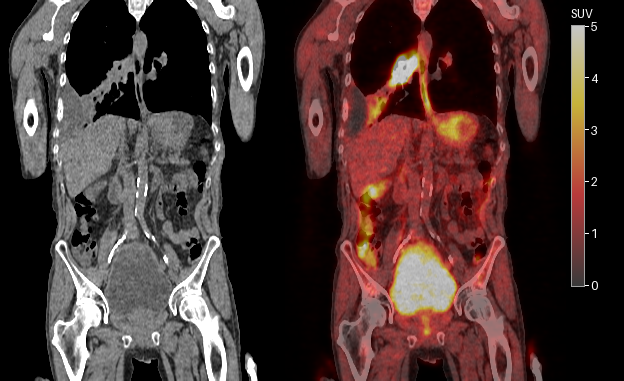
FDG PET/CT, coronal reformat; CT on the left, PET fused with CT on the right.
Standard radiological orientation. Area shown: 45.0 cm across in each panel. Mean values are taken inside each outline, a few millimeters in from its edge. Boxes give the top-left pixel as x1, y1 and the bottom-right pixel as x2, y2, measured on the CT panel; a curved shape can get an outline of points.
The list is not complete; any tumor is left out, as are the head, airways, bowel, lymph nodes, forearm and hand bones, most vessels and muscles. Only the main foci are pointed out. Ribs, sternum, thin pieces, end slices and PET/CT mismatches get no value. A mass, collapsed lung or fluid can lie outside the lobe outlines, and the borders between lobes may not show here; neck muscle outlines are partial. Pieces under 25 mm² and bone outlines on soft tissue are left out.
The plane lies in the middle of the trunk.
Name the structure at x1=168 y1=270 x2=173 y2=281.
Left iliac vein.
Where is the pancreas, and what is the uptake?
At x1=168 y1=156 x2=189 y2=164; SUVmean 1.1.
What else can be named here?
Left upper lobe: x1=140 y1=0 x2=209 y2=78; SUVmean 0.2
Aorta: x1=135 y1=139 x2=147 y2=215 and x1=133 y1=34 x2=147 y2=59; SUVmean 1.2
Right adrenal gland: x1=114 y1=133 x2=124 y2=159
Spleen: x1=200 y1=150 x2=207 y2=157
Right ribs: x1=71 y1=11 x2=78 y2=22 and x1=64 y1=32 x2=68 y2=42 and x1=60 y1=53 x2=65 y2=61 and x1=60 y1=73 x2=64 y2=85 and x1=57 y1=98 x2=62 y2=119 and x1=54 y1=130 x2=58 y2=136 and x1=54 y1=145 x2=56 y2=153 and x1=60 y1=182 x2=63 y2=190
Left scapula: x1=207 y1=0 x2=233 y2=18; SUVmean 1.0
Right lower lobe: outline 130,36 132,44 126,44 122,48 118,48 101,64 100,80 98,83 94,83 89,93 78,95 72,87 69,87 67,76 69,73 96,56 120,47 124,39 and x1=97 y1=75 x2=138 y2=119; SUVmean 0.4
Left ilium and acetabulum: outline 212,235 217,236 218,245 211,251 207,259 199,287 200,294 198,296 187,296 182,301 177,301 175,304 176,312 173,314 168,303 170,295 176,285 185,280 197,266 206,249 208,238; SUVmean 1.2
Left femur: x1=179 y1=295 x2=225 y2=380; SUVmean 0.6
Right humerus: x1=23 y1=99 x2=37 y2=136; SUVmean 0.7
Liver: x1=60 y1=114 x2=123 y2=196 and x1=128 y1=120 x2=136 y2=130; SUVmean 1.5
Pulmonary artery: x1=161 y1=53 x2=167 y2=65
Right inferior pubic (ischiopubic) ramus: x1=121 y1=336 x2=130 y2=346
Vertebrae (parts of two levels): x1=128 y1=0 x2=145 y2=12 and x1=131 y1=13 x2=142 y2=20; SUVmean 1.7
Right kidney: x1=93 y1=180 x2=106 y2=190
Right scapula: outline 49,0 69,1 65,1 56,11 52,24 51,40 44,40 43,34 51,29 51,21 56,8 54,2; SUVmean 1.1
Stomach: x1=148 y1=111 x2=193 y2=149; SUVmean 2.5
Right femur: x1=52 y1=302 x2=100 y2=380; SUVmean 0.5
Left iliac artery: outline 139,216 143,216 145,224 157,245 150,237 145,234 139,222 and x1=161 y1=250 x2=167 y2=262
Right common iliac vein: x1=126 y1=225 x2=129 y2=228
Left gluteus medius: x1=213 y1=253 x2=226 y2=299; SUVmean 1.2
Left ribs: x1=148 y1=0 x2=151 y2=3 and x1=186 y1=0 x2=195 y2=7 and x1=201 y1=21 x2=207 y2=33 and x1=207 y1=43 x2=211 y2=52 and x1=208 y1=62 x2=214 y2=72 and x1=210 y1=86 x2=215 y2=100 and x1=212 y1=124 x2=216 y2=132 and x1=215 y1=143 x2=219 y2=149 and x1=206 y1=176 x2=209 y2=185
Right gluteus medius: x1=50 y1=255 x2=63 y2=322; SUVmean 1.0
Left iliopsoas: outline 165,244 172,248 182,267 193,263 204,246 202,256 196,266 182,281 175,281 173,277 168,266; SUVmean 0.9
Right iliopsoas: outline 107,229 113,229 115,235 106,262 101,270 101,279 98,284 94,284 76,267 74,261 78,265 94,267 97,262 100,240; SUVmean 1.0
Left adrenal gland: x1=154 y1=152 x2=164 y2=162
Left humerus: x1=237 y1=47 x2=251 y2=91; SUVmean 0.7
Right upper lobe: x1=66 y1=0 x2=134 y2=74; SUVmean 0.3
Right iliac artery: outline 123,236 124,237 120,242 120,247 118,248 117,252 113,254 111,258 108,260 111,250 113,249 116,242 119,241 119,238 122,238
Right ilium and acetabulum: outline 59,240 64,240 68,258 75,267 101,291 107,306 106,324 104,324 104,313 101,309 98,311 95,307 90,307 89,305 78,307 76,303 76,283 62,255 55,249 55,244; SUVmean 1.1
Right gluteus minimus: x1=60 y1=263 x2=73 y2=318; SUVmean 0.9
Left common iliac vein: x1=131 y1=225 x2=138 y2=237
Inferior vena cava: x1=123 y1=171 x2=134 y2=220; SUVmean 1.2
Right iliac vein: x1=104 y1=268 x2=107 y2=279
Left lower lobe: x1=143 y1=69 x2=211 y2=123 and outline 141,24 142,26 143,24 147,26 149,30 162,38 169,54 168,59 168,54 165,52 161,52 158,57 153,55 147,72 144,70 144,64 149,41 146,34 140,29; SUVmean 0.3
Urinary bladder: x1=106 y1=251 x2=170 y2=312; peak above SUV 5, the top of the scale
Left gluteus minimus: x1=205 y1=259 x2=218 y2=303; SUVmean 1.0
Left inferior pubic (ischiopubic) ramus: x1=151 y1=330 x2=159 y2=344
Increased uptake in the chest, right of the midline, next to the right lower lobe covers x1=103 y1=51 x2=139 y2=87 (peak above SUV 5, the top of the scale). Focal uptake in the chest, near the midline, next to the left lower lobe and the right lower lobe, at x1=136 y1=84 x2=145 y2=112: peak SUV 4.6 in this picture. A focus of increased uptake lies in the chest, right of the midline, next to the right lower lobe, at x1=85 y1=98 x2=100 y2=112; peak SUV 3.6 in this picture.
There is increased uptake outside the named organs at x1=74 y1=242 x2=81 y2=256 (peak above SUV 5, the top of the scale). Uptake is also increased at x1=84 y1=186 x2=90 y2=196 (peak above SUV 5, the top of the scale).